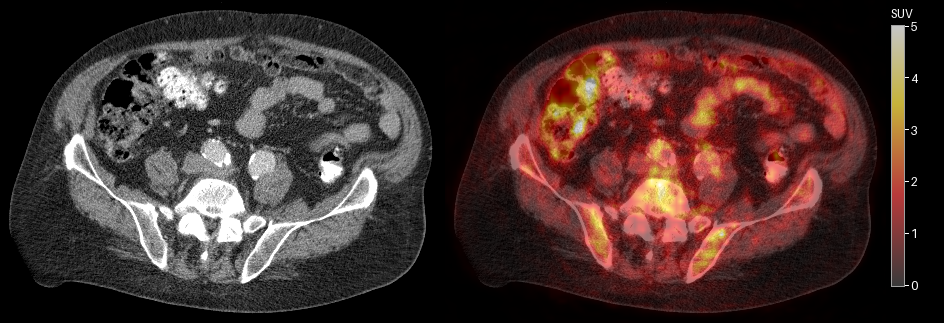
[18F]FDG PET/CT, axial slice; CT on the left, PET fused with CT on the right.
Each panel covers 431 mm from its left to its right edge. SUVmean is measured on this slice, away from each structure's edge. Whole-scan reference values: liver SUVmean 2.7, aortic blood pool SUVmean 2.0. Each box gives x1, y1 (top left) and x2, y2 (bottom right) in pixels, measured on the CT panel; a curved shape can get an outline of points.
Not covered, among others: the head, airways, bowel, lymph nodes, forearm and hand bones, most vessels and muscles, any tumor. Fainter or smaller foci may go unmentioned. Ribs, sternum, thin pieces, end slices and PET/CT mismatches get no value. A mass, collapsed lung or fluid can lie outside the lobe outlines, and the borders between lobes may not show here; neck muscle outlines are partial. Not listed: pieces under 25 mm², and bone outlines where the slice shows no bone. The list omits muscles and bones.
Pelvis.
The left iliac artery is at x1=249 y1=152 x2=274 y2=178, SUVmean 1.9, below the liver. The right iliac artery is at x1=203 y1=139 x2=229 y2=166, SUVmean 2.5, similar to the liver. Left common iliac vein at x1=204 y1=164 x2=232 y2=177. The right common iliac vein is at x1=181 y1=155 x2=205 y2=174, SUVmean 1.5, below the liver.
Further areas of uptake in the abdomen or pelvis: x1=139 y1=77 x2=151 y2=100 and x1=128 y1=117 x2=140 y2=133; brightest of these: peak above SUV 5, the top of the scale.